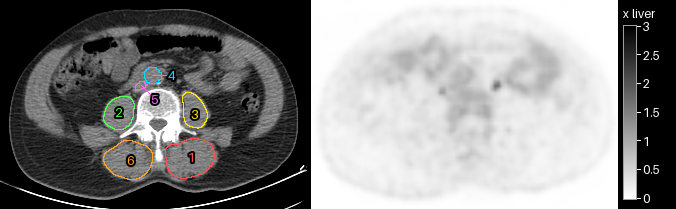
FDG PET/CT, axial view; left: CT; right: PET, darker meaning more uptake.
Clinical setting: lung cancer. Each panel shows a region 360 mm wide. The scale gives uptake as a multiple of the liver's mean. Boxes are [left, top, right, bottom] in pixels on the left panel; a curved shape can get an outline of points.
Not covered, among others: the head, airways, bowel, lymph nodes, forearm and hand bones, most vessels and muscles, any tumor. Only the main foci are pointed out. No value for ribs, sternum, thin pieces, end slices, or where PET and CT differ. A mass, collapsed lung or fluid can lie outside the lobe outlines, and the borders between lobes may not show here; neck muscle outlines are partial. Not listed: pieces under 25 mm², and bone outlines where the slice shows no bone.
Abdominal level.
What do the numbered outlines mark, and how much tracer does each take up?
1: left paraspinal muscles, about 0.3 x liver
2: right psoas muscle, about 0.3 x liver
3: left psoas muscle, about 0.3 x liver
4: aorta, about 0.8 x liver
5: IVC
6: right paraspinal muscles, about 0.3 x liver
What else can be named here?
Vertebrae (parts of two levels): outline 154,89 169,91 175,96 178,101 179,124 194,132 181,131 177,140 173,141 170,133 163,130 158,140 158,157 156,135 153,131 148,131 142,138 135,132 121,136 136,122 141,96 and [162, 132, 170, 140] and [145, 134, 151, 139]; about 0.8 x liver